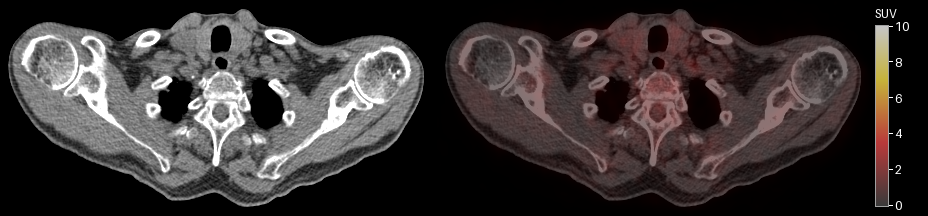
FDG PET/CT, axial view; CT on the left, PET fused with CT on the right.
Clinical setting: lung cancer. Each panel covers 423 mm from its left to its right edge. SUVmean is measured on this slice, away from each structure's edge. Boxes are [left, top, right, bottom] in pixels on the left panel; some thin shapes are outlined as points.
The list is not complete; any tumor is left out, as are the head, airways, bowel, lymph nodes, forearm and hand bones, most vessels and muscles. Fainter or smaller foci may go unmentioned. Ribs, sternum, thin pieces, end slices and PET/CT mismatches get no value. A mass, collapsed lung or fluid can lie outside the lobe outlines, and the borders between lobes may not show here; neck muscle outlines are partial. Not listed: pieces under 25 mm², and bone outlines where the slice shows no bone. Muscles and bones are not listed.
Level of the thoracic inlet.
[{"structure": "left upper lobe", "location": "[252, 82, 282, 126]"}, {"structure": "right upper lobe", "location": "[160, 82, 188, 119]"}, {"structure": "left thyroid lobe", "location": "[227, 24, 248, 55]", "uptake": "SUVmean 1.1"}, {"structure": "right thyroid lobe", "location": "[197, 27, 212, 60]", "uptake": "SUVmean 1.0"}]